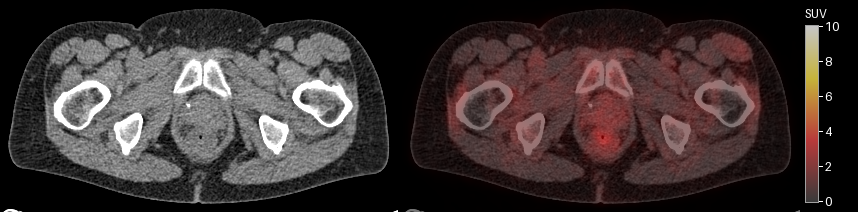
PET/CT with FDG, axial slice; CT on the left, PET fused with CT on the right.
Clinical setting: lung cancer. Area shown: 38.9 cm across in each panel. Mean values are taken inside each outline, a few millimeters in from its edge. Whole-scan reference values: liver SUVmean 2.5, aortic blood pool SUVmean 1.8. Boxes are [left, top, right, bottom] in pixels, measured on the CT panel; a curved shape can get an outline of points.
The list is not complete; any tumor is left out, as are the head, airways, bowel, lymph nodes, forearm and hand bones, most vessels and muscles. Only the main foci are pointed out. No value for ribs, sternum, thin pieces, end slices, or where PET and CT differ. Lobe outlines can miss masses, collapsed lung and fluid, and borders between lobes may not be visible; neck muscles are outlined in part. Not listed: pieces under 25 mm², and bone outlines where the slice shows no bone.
Pelvic level.
Outlined structures:
- Left gluteus maximus: [225, 130, 350, 184]; SUVmean 0.6
- Right gluteus maximus: [51, 128, 176, 180]; SUVmean 0.7
- Left iliopsoas: [277, 61, 304, 81]; SUVmean 0.9
- Right iliopsoas: [99, 59, 123, 81]; SUVmean 0.9
- Left ischium: [259, 115, 287, 154]; SUVmean 0.9
- Left pubic bone: [204, 56, 230, 100]; SUVmean 1.6
- Right ischium: [114, 113, 141, 154]; SUVmean 1.2
- Right pubic bone: [173, 58, 201, 95]; SUVmean 1.7
- Left femur: [292, 80, 351, 126]; SUVmean 0.7
- Right femur: [54, 80, 110, 129]; SUVmean 0.6